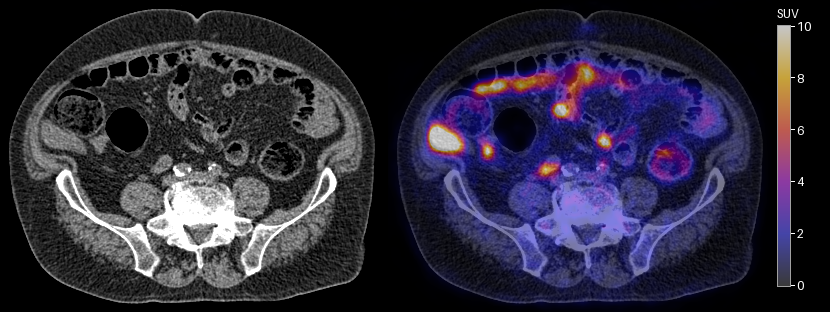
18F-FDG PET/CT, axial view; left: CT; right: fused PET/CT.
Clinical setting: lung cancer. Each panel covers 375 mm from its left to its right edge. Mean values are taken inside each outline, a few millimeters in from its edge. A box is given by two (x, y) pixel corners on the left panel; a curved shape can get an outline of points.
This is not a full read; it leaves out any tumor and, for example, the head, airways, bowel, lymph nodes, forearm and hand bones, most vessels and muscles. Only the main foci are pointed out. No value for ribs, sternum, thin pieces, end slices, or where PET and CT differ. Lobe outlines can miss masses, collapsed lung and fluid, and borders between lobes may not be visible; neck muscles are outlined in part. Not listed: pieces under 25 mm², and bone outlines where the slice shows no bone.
The slice passes through the pelvis.
Anatomy and uptake:
- Left iliac artery: (208, 163)-(222, 174)
- Right common iliac artery: (173, 163)-(190, 176)
- Left iliac vein: (188, 171)-(215, 183)
- Right common iliac vein: (162, 175)-(175, 186)
- Left deep back muscles: (207, 251)-(239, 285); SUVmean 0.9
- Right deep back muscles: (159, 249)-(193, 285); SUVmean 0.9
- Left gluteus medius: (267, 198)-(333, 262); SUVmean 0.8
- Right gluteus medius: outline (57, 197) (85, 220) (126, 244) (130, 251) (129, 262) (119, 262) (74, 239) (60, 219); SUVmean 0.9
- Left psoas: (234, 178)-(267, 211); SUVmean 1.2
- Left iliacus: outline (314, 178) (315, 190) (303, 208) (278, 222) (268, 223) (263, 220) (279, 209) (298, 203)
- Right psoas: (122, 183)-(158, 214); SUVmean 1.9
- Right iliacus: (96, 211)-(129, 223)
- Left ilium: outline (325, 167) (329, 167) (335, 177) (335, 186) (329, 196) (306, 216) (280, 230) (264, 247) (259, 270) (247, 276) (240, 255) (250, 243) (257, 224) (276, 226) (303, 211) (313, 199); SUVmean 1.4
- Right ilium: outline (65, 167) (72, 172) (79, 196) (97, 217) (120, 227) (136, 224) (142, 227) (150, 250) (159, 260) (152, 276) (136, 270) (136, 258) (126, 240) (76, 210) (66, 199) (57, 183) (57, 177); SUVmean 1.6
- Sacrum: (147, 207)-(252, 243); SUVmean 2.0
- Vertebra: (173, 183)-(232, 211) and (207, 235)-(229, 245) and (168, 238)-(204, 267); SUVmean 2.3
There is also increased uptake at (85, 71)-(171, 97), (39, 122)-(76, 155), (148, 162)-(171, 177), (208, 132)-(225, 149) and (93, 142)-(106, 159) (highest among them: peak above SUV 10, the top of the scale), outside the named organs. Uptake is also increased at (163, 62)-(218, 118) (peak above SUV 10, the top of the scale).